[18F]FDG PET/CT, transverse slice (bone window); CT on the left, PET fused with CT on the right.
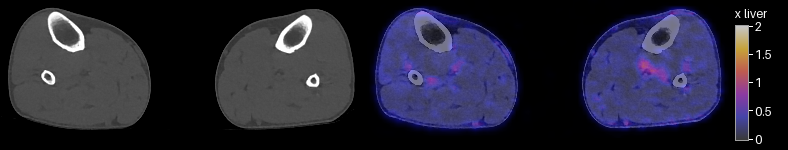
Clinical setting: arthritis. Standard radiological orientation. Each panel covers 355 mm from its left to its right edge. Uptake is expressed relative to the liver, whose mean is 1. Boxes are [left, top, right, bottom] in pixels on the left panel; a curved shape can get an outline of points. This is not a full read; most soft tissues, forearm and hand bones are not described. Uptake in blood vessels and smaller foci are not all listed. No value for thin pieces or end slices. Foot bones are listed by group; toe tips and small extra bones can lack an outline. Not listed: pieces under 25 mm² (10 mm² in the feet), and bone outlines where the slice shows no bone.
Lower legs.
Left fibula at [307, 73, 320, 87]. Right fibula at [41, 68, 55, 86]. Left tibia, [275, 15, 312, 54], mean uptake 0.1 times the liver's. Right tibia, [47, 12, 85, 52], mean uptake 0.1 times the liver's.